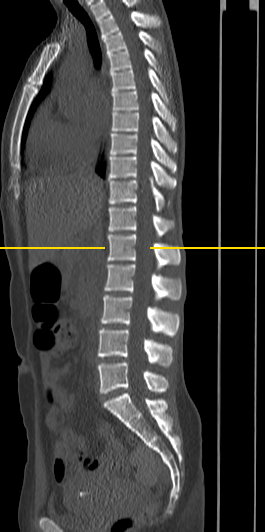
Sagittal CT along the spine; the yellow line, broken over the vertebra, marks the level of the next picture.
The line crosses the L1 vertebral body.
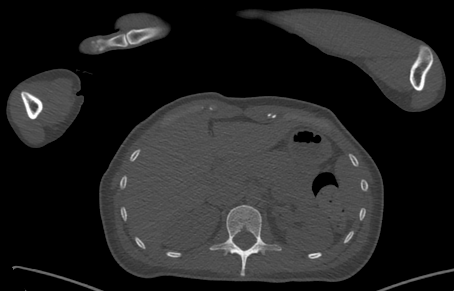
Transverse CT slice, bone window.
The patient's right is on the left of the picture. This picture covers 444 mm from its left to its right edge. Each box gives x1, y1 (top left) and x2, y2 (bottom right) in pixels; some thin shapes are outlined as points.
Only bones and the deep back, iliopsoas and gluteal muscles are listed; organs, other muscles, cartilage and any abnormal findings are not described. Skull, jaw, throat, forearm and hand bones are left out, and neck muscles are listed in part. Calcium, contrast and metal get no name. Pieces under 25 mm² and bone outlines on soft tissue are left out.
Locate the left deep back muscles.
At x1=248 y1=252 x2=303 y2=274.
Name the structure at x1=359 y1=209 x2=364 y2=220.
Left 10th rib.
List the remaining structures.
Right 11th rib: x1=136 y1=238 x2=144 y2=248
Right 8th rib: x1=130 y1=150 x2=138 y2=160
Right deep back muscles: x1=187 y1=252 x2=238 y2=272
Right 9th rib: x1=121 y1=176 x2=126 y2=188
Left 11th rib: x1=344 y1=232 x2=352 y2=243
Left 12th rib: x1=308 y1=253 x2=320 y2=259
Right humerus: x1=21 y1=91 x2=42 y2=119
L1 vertebra: outline 238,206 254,207 261,218 260,239 265,244 280,247 267,249 263,254 260,251 248,254 243,274 242,258 238,252 225,254 223,249 210,249 228,239 227,215
Right 10th rib: x1=121 y1=207 x2=126 y2=220
Right 12th rib: x1=167 y1=252 x2=180 y2=257
Left humerus: x1=409 y1=45 x2=433 y2=90
Left 8th rib: x1=349 y1=155 x2=358 y2=166
Left 9th rib: x1=361 y1=179 x2=368 y2=191